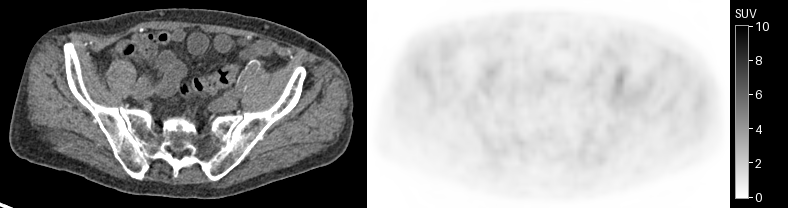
FDG PET/CT, axial slice; CT on the left, PET in inverted gray scale on the right.
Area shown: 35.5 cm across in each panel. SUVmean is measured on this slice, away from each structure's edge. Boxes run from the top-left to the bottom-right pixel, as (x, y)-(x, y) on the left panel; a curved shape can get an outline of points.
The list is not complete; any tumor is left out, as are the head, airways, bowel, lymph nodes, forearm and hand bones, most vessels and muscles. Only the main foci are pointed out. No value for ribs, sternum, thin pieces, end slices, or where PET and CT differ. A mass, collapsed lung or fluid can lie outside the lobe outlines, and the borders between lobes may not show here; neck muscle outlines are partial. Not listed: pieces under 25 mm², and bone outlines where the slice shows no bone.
Pelvic level.
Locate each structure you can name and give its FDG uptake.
The left iliac artery is at (236, 76)-(246, 95) and (241, 58)-(255, 69). Right iliac artery at (136, 77)-(147, 84). Left iliac vein (216, 96)-(238, 110): SUVmean 1.1. Right iliac vein: (133, 85)-(146, 98). Left deep back muscles, (180, 168)-(203, 184), SUVmean 0.7. Right deep back muscles, (150, 162)-(170, 181), SUVmean 0.7. Left gluteus maximus outline (304, 145) (316, 145) (318, 149) (287, 166) (265, 170) (238, 183) (224, 184) (230, 174) (254, 159): SUVmean 0.7. Right gluteus maximus, (45, 131)-(119, 175), SUVmean 0.7. Left gluteus medius outline (330, 74) (343, 87) (340, 123) (330, 135) (251, 152) (268, 134) (320, 101): SUVmean 1.2. The right gluteus medius is at outline (37, 57) (46, 62) (46, 73) (53, 89) (104, 134) (106, 143) (97, 143) (66, 127) (45, 126) (33, 120) (30, 70), SUVmean 1.0. Left gluteus minimus outline (314, 70) (323, 71) (324, 80) (312, 103) (290, 120) (277, 123) (297, 103) (308, 76): SUVmean 1.5. Right gluteus minimus, outline (53, 48) (61, 54) (64, 78) (82, 109) (71, 104) (54, 83) (48, 64) (48, 53), SUVmean 1.7. The left iliopsoas is at (242, 53)-(304, 110), SUVmean 2.0. The right iliopsoas is at (77, 42)-(136, 104), SUVmean 1.5. Left ilium, outline (299, 67) (303, 67) (306, 73) (296, 103) (266, 128) (232, 169) (211, 180) (207, 171) (222, 157) (240, 117) (245, 113) (267, 110) (284, 92), SUVmean 1.3. The right ilium is at outline (65, 44) (73, 45) (82, 81) (93, 100) (105, 107) (118, 108) (119, 113) (121, 110) (119, 115) (124, 126) (146, 161) (143, 177) (131, 177) (117, 160) (96, 117) (71, 89) (65, 64), SUVmean 1.3. Sacrum (122, 110)-(238, 177): SUVmean 1.3.